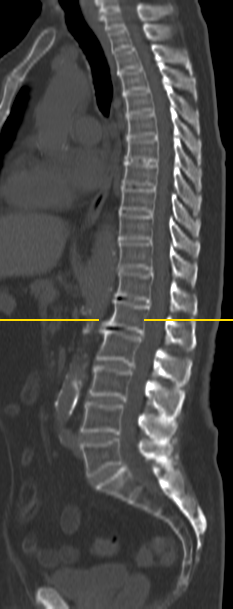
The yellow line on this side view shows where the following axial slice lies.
The line runs through the body of L1.
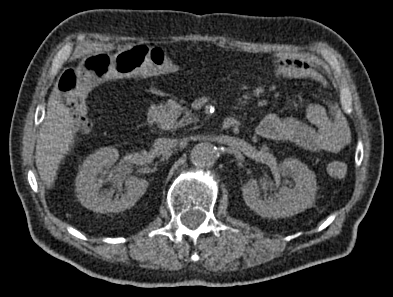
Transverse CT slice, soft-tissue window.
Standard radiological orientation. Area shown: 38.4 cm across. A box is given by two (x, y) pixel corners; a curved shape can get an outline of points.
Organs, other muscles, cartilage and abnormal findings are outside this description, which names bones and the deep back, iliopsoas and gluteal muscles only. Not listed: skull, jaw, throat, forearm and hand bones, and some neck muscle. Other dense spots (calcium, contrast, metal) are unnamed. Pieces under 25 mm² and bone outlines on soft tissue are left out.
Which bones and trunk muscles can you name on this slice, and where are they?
The L1 vertebra is at (149, 171)-(225, 241) and (192, 252)-(197, 261). The left 10th rib is at (355, 141)-(362, 164). Left 11th rib: (320, 215)-(334, 230). The left 12th rib is at (286, 232)-(300, 239). Right 9th rib at (35, 106)-(43, 124). Right 10th rib: (29, 171)-(35, 190). The right 11th rib is at (67, 228)-(85, 239). The right 12th rib is at (103, 238)-(125, 242). Left deep back muscles: (201, 232)-(274, 268). Right deep back muscles: (124, 238)-(188, 267).